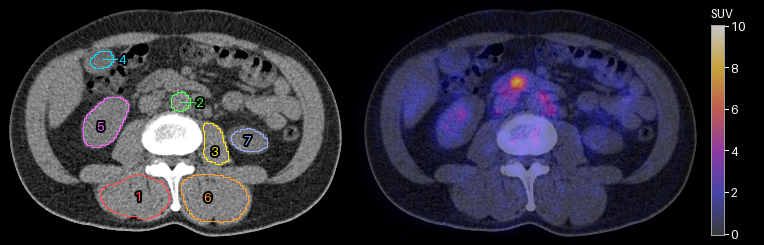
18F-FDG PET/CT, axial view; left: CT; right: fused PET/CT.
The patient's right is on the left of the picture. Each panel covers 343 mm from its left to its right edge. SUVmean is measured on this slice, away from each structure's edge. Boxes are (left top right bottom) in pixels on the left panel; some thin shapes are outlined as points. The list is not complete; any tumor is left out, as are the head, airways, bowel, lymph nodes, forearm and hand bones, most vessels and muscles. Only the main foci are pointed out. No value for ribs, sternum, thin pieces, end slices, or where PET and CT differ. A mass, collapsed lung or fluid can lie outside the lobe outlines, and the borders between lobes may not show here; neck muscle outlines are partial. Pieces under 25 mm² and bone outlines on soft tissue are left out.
The slice passes through the abdomen.
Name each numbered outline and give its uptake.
1: right paraspinal muscles, mean SUV 0.7
2: aorta
3: left psoas muscle, mean SUV 0.7
4: gallbladder, mean SUV 1.0
5: right kidney, mean SUV 1.9
6: left paraspinal muscles, mean SUV 0.7
7: left kidney
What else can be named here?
Liver: (49 63 83 127)
IVC: (140 95 160 111); mean SUV 2.4
Right psoas muscle: (112 122 142 164); mean SUV 0.9
Vertebra: (142 116 201 155) and outline 159,163 170,171 181,163 192,168 191,173 185,173 178,179 177,201 180,207 177,210 172,209 172,191 167,180 150,173 153,165; mean SUV 1.3
Focal uptake at the edge of the aorta, at (186 94 192 102): SUV up to 4.6 here.
There is also increased uptake at (154 75 170 91) (SUV up to 8.6 here).